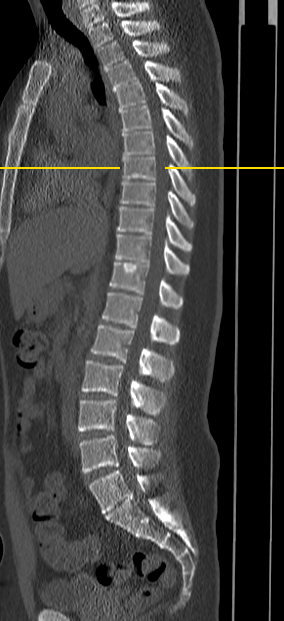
Sagittal CT along the spine; the yellow line, broken over the vertebra, marks the level of the next picture.
The slice is at T8.
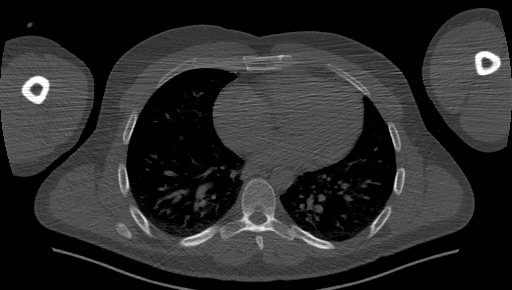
Transverse CT slice, bone window.
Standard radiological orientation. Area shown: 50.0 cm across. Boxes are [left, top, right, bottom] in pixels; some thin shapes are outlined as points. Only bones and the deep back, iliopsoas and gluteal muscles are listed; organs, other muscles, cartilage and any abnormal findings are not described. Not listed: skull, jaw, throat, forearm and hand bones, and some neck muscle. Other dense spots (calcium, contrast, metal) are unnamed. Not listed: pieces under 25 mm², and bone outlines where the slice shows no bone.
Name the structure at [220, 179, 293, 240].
T8 vertebra.
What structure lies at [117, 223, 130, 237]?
Right scapula.
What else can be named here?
Left 8th rib: outline 290,224 295,224 315,238 327,241 333,248 318,248 311,245 296,236 290,228
Right humerus: [21, 75, 50, 104]
Right 6th rib: [118, 164, 128, 194]
Left 5th rib: [389, 122, 400, 149]
Left humerus: [474, 50, 500, 75]
Right 8th rib: [180, 224, 221, 246]
Left 7th rib: [369, 206, 390, 237]
Part of T7: [255, 235, 262, 248]
Left 4th rib: [334, 69, 368, 94]
Right deep back muscles: [209, 233, 254, 258]
Right 4th rib: [158, 67, 180, 85]
Sternum: [242, 55, 282, 70]
Right 7th rib: [131, 207, 151, 235]
Left deep back muscles: [264, 235, 307, 262]
Right 5th rib: [123, 112, 137, 143]
Left 6th rib: [394, 167, 404, 194]